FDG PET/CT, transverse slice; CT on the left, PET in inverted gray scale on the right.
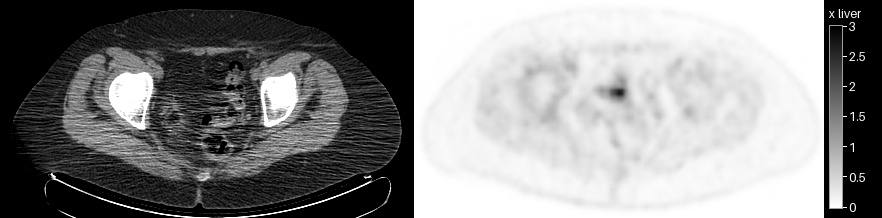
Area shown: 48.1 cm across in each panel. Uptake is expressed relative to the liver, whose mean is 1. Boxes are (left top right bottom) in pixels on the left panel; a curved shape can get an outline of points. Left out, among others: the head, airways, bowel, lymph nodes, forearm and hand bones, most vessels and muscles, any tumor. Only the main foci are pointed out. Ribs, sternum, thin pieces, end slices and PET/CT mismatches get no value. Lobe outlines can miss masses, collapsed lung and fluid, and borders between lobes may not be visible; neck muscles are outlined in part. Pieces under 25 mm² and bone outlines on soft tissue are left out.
The slice passes through the pelvis.
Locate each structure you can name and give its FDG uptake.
| Structure | Location | Uptake |
|---|---|---|
| left external iliac or femoral artery | (260 61 266 68) | - |
| right external iliac or femoral artery | (147 59 154 65) | - |
| left external iliac or femoral vein | (251 68 260 79) | - |
| right external iliac or femoral vein | (152 65 162 78) | - |
| left gluteus maximus | outline 336,116 336,131 326,143 293,152 250,175 232,177 225,173 225,169 244,152 275,135 304,123 | about 0.3 x liver |
| right gluteus maximus | outline 72,114 81,119 106,124 144,143 168,158 177,167 179,176 170,179 151,174 113,154 79,142 66,128 66,121 | about 0.3 x liver |
| left gluteus medius | (307 72 343 120) | about 0.3 x liver |
| right gluteus medius | (67 69 92 117) | about 0.4 x liver |
| left gluteus minimus | (293 69 316 116) | about 0.4 x liver |
| right gluteus minimus | (93 72 115 116) | about 0.4 x liver |
| left iliopsoas muscle | (262 53 303 76) | about 0.4 x liver |
| right iliopsoas muscle | (113 51 150 72) | about 0.6 x liver |
| left iliac bone and acetabulum | (261 73 297 126) | about 0.4 x liver |
| right pelvic bone around the acetabulum | (110 73 152 129) | about 0.6 x liver |
| coccyx or lowest sacrum | (197 173 208 180) | - |
| right femur | (111 82 138 102) | - |
There is increased uptake at (199 89 209 96) (up to 2.7 x liver).